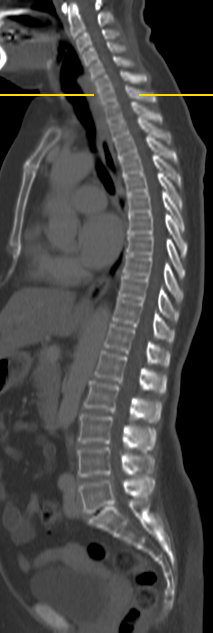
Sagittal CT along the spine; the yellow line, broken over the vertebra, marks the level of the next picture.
The line crosses the C7 vertebral body.
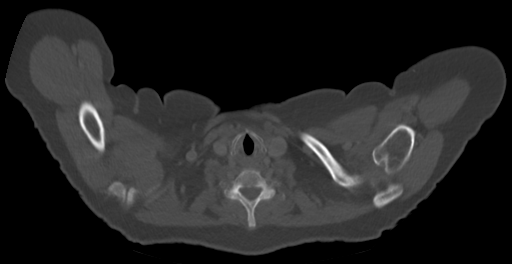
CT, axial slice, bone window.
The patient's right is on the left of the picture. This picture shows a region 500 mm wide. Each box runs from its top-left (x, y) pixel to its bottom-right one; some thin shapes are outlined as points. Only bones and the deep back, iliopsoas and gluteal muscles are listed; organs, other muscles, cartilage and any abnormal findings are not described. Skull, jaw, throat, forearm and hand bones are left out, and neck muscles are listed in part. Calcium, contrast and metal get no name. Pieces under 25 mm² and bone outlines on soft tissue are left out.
Structures:
- C7 vertebra: outline (242, 171) (258, 172) (267, 185) (280, 183) (274, 188) (274, 196) (261, 199) (255, 205) (252, 227) (249, 227) (244, 206) (237, 199) (227, 197) (219, 185) (221, 182) (231, 185)
- Left clavicle: outline (301, 133) (318, 140) (344, 170) (352, 174) (369, 174) (373, 185) (363, 183) (349, 188) (338, 183) (318, 155) (302, 140)
- Right clavicle: (127, 188) to (138, 203) and (148, 190) to (158, 200)
- Left humerus: (372, 124) to (414, 178)
- Right humerus: (78, 100) to (105, 154)
- Left scapula: (370, 173) to (401, 207)
- Right scapula: (108, 183) to (127, 200)
- Left deep back muscles (part): (257, 201) to (285, 223)
- Right deep back muscles (part): (214, 200) to (243, 222)